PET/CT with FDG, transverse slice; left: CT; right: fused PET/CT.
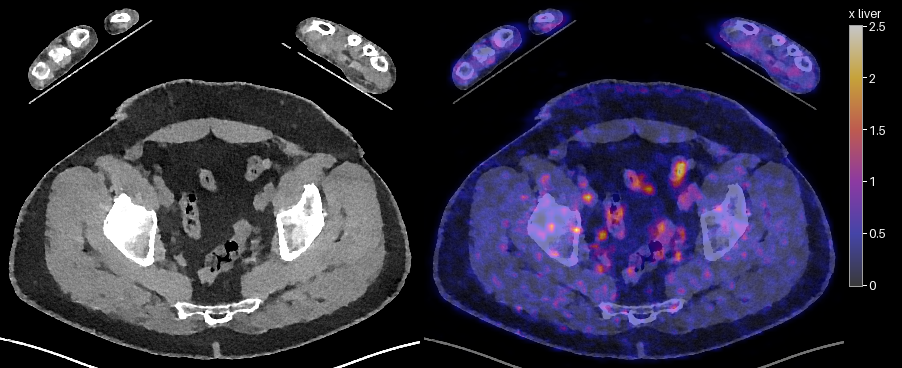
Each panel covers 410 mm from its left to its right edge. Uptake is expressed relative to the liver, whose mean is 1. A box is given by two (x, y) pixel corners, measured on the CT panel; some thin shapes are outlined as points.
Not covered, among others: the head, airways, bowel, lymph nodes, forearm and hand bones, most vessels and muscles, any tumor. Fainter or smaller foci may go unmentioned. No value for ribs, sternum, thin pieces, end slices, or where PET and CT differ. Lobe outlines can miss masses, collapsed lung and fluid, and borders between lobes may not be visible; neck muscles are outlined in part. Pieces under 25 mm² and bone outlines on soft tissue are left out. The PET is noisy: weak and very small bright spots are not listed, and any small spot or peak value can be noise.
Pelvis.
Left external iliac or femoral artery at (264, 181)-(274, 197). The right external iliac or femoral artery is at (154, 175)-(163, 188). The left external iliac vein is at (254, 192)-(270, 209). Right external iliac or femoral vein: (160, 186)-(173, 206). Left gluteus maximus, outline (374, 253) (379, 253) (379, 268) (368, 285) (351, 299) (274, 328) (261, 329) (255, 325) (258, 310) (279, 300) (295, 287) (360, 263), mean uptake 0.3 times the liver's. The right gluteus maximus is at (49, 250)-(179, 331), mean uptake 0.4 times the liver's. Left gluteus medius (305, 176)-(377, 274): mean uptake 0.4 times the liver's. The right gluteus medius is at (47, 181)-(91, 265), mean uptake 0.4 times the liver's. The left gluteus minimus is at (311, 178)-(340, 254), mean uptake 0.4 times the liver's. The right gluteus minimus is at outline (94, 196) (99, 199) (103, 235) (122, 257) (95, 248) (87, 238) (84, 213), mean uptake 0.4 times the liver's. The left iliopsoas is at (274, 158)-(322, 208), mean uptake 0.4 times the liver's. Right iliopsoas, (107, 163)-(156, 208), mean uptake 0.4 times the liver's. Left ilium and acetabulum, (276, 185)-(324, 260), mean uptake 0.5 times the liver's. The right ilium and acetabulum are at (103, 195)-(157, 267), mean uptake 0.6 times the liver's. The sacrum is at (176, 300)-(258, 325), mean uptake 0.6 times the liver's.